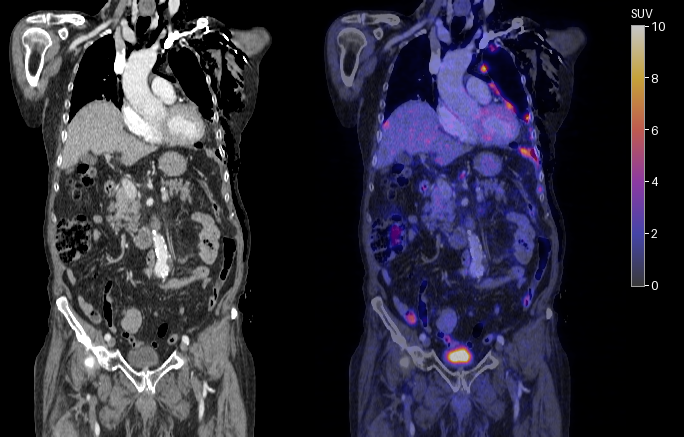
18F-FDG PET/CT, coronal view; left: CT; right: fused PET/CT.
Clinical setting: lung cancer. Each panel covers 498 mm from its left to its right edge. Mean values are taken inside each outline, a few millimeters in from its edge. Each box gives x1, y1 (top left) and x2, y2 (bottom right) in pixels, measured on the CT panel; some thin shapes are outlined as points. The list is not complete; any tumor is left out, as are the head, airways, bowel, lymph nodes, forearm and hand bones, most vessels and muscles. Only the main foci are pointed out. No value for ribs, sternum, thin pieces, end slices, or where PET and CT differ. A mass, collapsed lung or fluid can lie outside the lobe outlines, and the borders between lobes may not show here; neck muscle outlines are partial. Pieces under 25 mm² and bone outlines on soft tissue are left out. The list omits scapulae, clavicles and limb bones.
The plane lies in the middle of the trunk.
Outlined structures:
- Gallbladder: x1=80 y1=154 x2=96 y2=164 and x1=68 y1=169 x2=70 y2=172; mean SUV 1.1, below the liver
- Liver: x1=61 y1=101 x2=156 y2=170; mean SUV 2.1
- Lower lobe of the left lung: x1=196 y1=144 x2=200 y2=147
- Middle lobe of the right lung: x1=70 y1=90 x2=121 y2=119; mean SUV 0.5, well below the liver
- Upper lobe of the left lung: x1=167 y1=49 x2=212 y2=119 and x1=161 y1=58 x2=163 y2=61; mean SUV 0.6, well below the liver
- Upper lobe of the right lung: x1=73 y1=36 x2=116 y2=91 and x1=119 y1=88 x2=121 y2=93; mean SUV 0.5, well below the liver
- Pancreas: x1=115 y1=188 x2=136 y2=230 and x1=164 y1=180 x2=190 y2=202; mean SUV 2.0, similar to the liver
- Stomach with its contents: x1=158 y1=152 x2=186 y2=175; mean SUV 2.0, similar to the liver
- Heart muscle: x1=156 y1=103 x2=205 y2=145; mean SUV 2.4, similar to the liver
- Right atrium: x1=120 y1=101 x2=146 y2=134; mean SUV 2.1, similar to the liver
- Left ventricle: x1=168 y1=109 x2=198 y2=140 and x1=158 y1=109 x2=166 y2=119; mean SUV 2.4, similar to the liver
- Right ventricle: x1=142 y1=122 x2=160 y2=143; mean SUV 1.9, similar to the liver
- Aorta: x1=122 y1=51 x2=162 y2=117 and x1=153 y1=234 x2=167 y2=275; mean SUV 1.6, below the liver
- Left iliac or femoral artery: x1=182 y1=336 x2=189 y2=344
- Right iliac or femoral artery: x1=104 y1=334 x2=110 y2=340
- Left iliac or femoral vein: x1=180 y1=341 x2=187 y2=352
- Right iliac or femoral vein: x1=107 y1=338 x2=114 y2=348
- Portal or splenic vein: x1=122 y1=180 x2=135 y2=198 and x1=161 y1=191 x2=167 y2=202 and x1=105 y1=154 x2=109 y2=158; mean SUV 1.7, below the liver
- Pulmonary artery: x1=150 y1=77 x2=174 y2=102; mean SUV 1.6, below the liver
- Right gluteus minimus: x1=61 y1=317 x2=64 y2=322
- Left iliopsoas muscle: x1=196 y1=319 x2=228 y2=378; mean SUV 0.7
- Right iliopsoas muscle: x1=76 y1=315 x2=102 y2=346 and x1=71 y1=368 x2=85 y2=387; mean SUV 0.7
- Left pelvic bone: outline 174,351 181,360 181,365 177,368 166,370 154,384 152,393 147,387 147,379 145,378 147,369 158,368 and x1=231 y1=308 x2=236 y2=318; mean SUV 0.6
- Right pelvic bone: outline 92,347 104,347 109,353 118,351 131,368 135,371 143,371 143,389 138,391 135,384 131,382 131,379 121,368 106,368 100,365 and outline 60,296 66,298 67,307 72,316 89,339 89,348 81,340 78,340 74,328 71,327 65,315 57,307 56,300; mean SUV 0.5
- Right ribs: x1=100 y1=30 x2=110 y2=37 and x1=84 y1=41 x2=91 y2=48 and x1=68 y1=83 x2=72 y2=91 and x1=65 y1=101 x2=69 y2=108 and x1=63 y1=114 x2=67 y2=123 and x1=62 y1=131 x2=66 y2=142 and x1=57 y1=156 x2=60 y2=166 and x1=54 y1=184 x2=57 y2=190 and x1=51 y1=214 x2=55 y2=220
- Left ribs: x1=180 y1=38 x2=190 y2=48 and x1=206 y1=75 x2=210 y2=83 and x1=211 y1=96 x2=215 y2=104 and x1=213 y1=113 x2=217 y2=121 and x1=216 y1=129 x2=220 y2=140 and x1=219 y1=146 x2=224 y2=157 and x1=225 y1=173 x2=228 y2=181 and x1=225 y1=195 x2=228 y2=202
There is a focus of increased uptake in the chest, left of the midline, next to the upper lobe of the left lung (SUV up to 9.1 here), at x1=164 y1=64 x2=173 y2=72. A focus of increased uptake lies in the chest, left of the midline, next to the upper lobe of the left lung and a left rib, at x1=209 y1=113 x2=214 y2=121; SUV up to 7.2 here. Focal uptake in the lower chest or upper abdomen, left of the midline, next to a left rib, at x1=203 y1=146 x2=222 y2=160: SUV up to 7.2 here. Focal uptake in the chest, left of the midline, next to the upper lobe of the left lung and the pulmonary artery, at x1=174 y1=83 x2=185 y2=95: SUV up to 5.5 here. There is a focus of increased uptake in the chest, left of the midline, next to the upper lobe of the left lung and a left rib (SUV up to 4.2 here), at x1=174 y1=45 x2=182 y2=52.
There is also increased uptake at x1=92 y1=313 x2=99 y2=322 (SUV up to 5.5 here), outside the named organs. Uptake is also increased at x1=131 y1=347 x2=155 y2=363 and x1=69 y1=122 x2=72 y2=125 (brightest of these: peak above the display maximum of SUV 10).